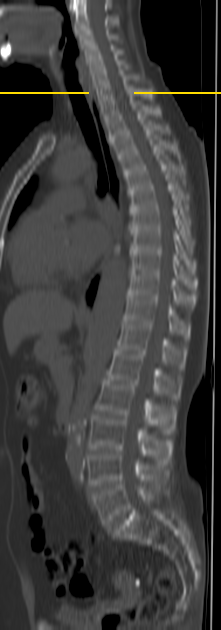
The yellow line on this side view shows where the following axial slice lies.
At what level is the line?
Level: C7.
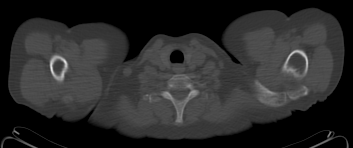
Transverse CT slice, bone window.
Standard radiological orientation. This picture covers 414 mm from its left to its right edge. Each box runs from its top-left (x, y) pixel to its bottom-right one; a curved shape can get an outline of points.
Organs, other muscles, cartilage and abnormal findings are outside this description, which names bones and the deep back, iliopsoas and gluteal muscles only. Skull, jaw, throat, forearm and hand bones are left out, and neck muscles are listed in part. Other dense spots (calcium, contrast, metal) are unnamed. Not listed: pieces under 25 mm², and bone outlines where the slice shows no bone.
On this slice:
C7 vertebra: outline (177, 74) (187, 76) (192, 81) (192, 89) (198, 91) (184, 105) (181, 121) (177, 123) (177, 110) (172, 101) (163, 95) (170, 95) (181, 101) (192, 90) (187, 87) (168, 86) (168, 80)
Part of T1: (149, 91) to (169, 102)
Left clavicle: (257, 84) to (285, 104)
Left humerus: (283, 48) to (307, 78)
Right humerus: (50, 54) to (67, 81)
Left scapula: (287, 84) to (306, 98)
Left deep back muscles: (185, 100) to (202, 118)
Right deep back muscles: (154, 101) to (171, 118)